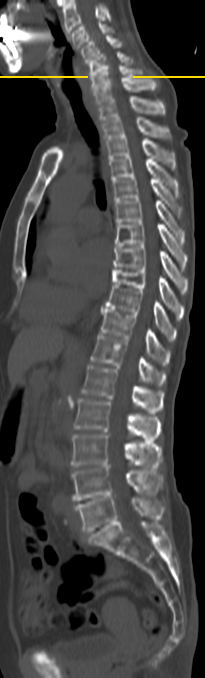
The yellow line on this side view shows where the following axial slice lies.
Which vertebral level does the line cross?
The slice is at C6.
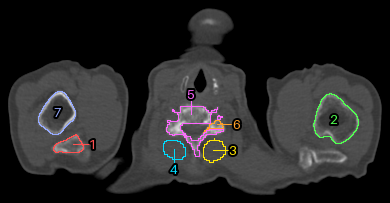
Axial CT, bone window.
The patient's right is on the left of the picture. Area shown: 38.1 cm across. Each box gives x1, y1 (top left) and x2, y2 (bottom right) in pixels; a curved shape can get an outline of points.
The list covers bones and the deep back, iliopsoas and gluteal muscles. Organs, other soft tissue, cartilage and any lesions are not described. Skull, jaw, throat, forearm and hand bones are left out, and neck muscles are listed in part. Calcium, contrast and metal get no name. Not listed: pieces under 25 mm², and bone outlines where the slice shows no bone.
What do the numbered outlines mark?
1: right scapula
2: left humerus
3: left deep back muscles (part)
4: right deep back muscles (part)
5: C6 vertebra
6: C7 vertebra
7: right humerus
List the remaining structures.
Left clavicle: x1=300 y1=147 x2=312 y2=167
Left scapula: x1=309 y1=148 x2=345 y2=162